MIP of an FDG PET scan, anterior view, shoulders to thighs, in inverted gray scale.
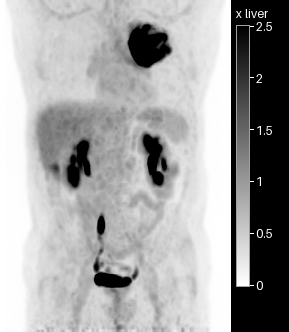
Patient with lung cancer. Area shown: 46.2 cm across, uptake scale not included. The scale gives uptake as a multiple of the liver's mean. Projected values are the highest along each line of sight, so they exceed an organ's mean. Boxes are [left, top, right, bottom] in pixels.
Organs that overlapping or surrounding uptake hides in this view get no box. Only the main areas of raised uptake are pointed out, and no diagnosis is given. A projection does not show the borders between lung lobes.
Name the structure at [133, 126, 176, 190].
Left kidney, peak above 2.5 times the liver's mean, the top of the scale.
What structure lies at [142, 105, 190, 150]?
Spleen, projected value about 0.7 x the liver's mean.
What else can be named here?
Urinary bladder: [92, 271, 136, 287]; peak above 2.5 times the liver's mean, the top of the scale
Liver: [35, 100, 135, 180]; projected value about 1.1 x the liver's mean
Right kidney: [57, 131, 95, 192]; peak above 2.5 times the liver's mean, the top of the scale
An area of increased uptake lies in the chest, left of the midline, covering [126, 21, 172, 67]; peak above 2.5 times the liver's mean, the top of the scale.
Further areas of uptake project over the abdomen or pelvis at [96, 214, 104, 235] and [92, 259, 98, 272]; highest among them: peak above 2.5 times the liver's mean, the top of the scale.